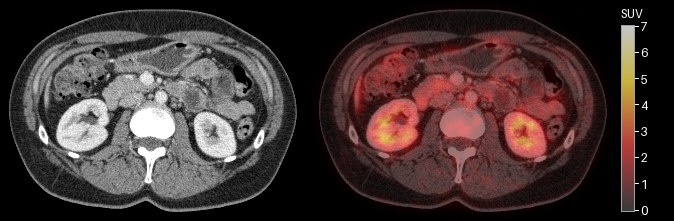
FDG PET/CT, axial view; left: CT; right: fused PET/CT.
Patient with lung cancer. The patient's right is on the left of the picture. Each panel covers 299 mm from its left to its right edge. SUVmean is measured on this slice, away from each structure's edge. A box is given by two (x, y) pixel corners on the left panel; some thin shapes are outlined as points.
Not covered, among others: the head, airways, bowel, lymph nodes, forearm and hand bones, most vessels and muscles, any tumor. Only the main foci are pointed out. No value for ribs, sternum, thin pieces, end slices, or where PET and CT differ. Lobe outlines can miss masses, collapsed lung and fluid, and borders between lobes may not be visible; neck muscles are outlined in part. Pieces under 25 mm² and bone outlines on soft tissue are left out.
The slice passes through the abdomen.
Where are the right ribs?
At (39, 126)-(46, 142) and (68, 152)-(77, 157).
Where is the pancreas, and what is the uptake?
At (110, 75)-(147, 92); mean SUV 2.3.
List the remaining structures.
Left kidney: (195, 112)-(235, 157); mean SUV 2.9
IVC: (121, 92)-(143, 106)
Liver: (45, 84)-(47, 103)
Left ribs: (255, 130)-(263, 146) and (225, 155)-(235, 160)
Aorta: (155, 90)-(166, 103)
Left psoas muscle: (175, 117)-(189, 148)
Stomach with its contents: (116, 41)-(198, 72); mean SUV 0.7
Vertebra: (130, 113)-(174, 137) and outline (161, 147) (163, 147) (164, 154) (155, 158) (152, 163) (151, 182) (145, 182) (147, 161) (139, 154) (138, 150) (146, 149) (148, 152) (152, 152)
Right paraspinal muscles: (82, 155)-(143, 191); mean SUV 0.6
Right kidney: (56, 98)-(107, 149); mean SUV 3.0
Left paraspinal muscles: (155, 157)-(214, 196); mean SUV 0.7
Right psoas muscle: (113, 115)-(127, 145); mean SUV 0.8
On PET there is increased uptake at (71, 135)-(79, 141), in or next to the right kidney (SUV up to 4.5 here).